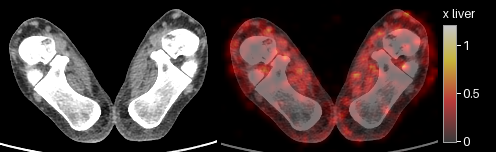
FDG PET/CT, axial slice; left: CT; right: fused PET/CT.
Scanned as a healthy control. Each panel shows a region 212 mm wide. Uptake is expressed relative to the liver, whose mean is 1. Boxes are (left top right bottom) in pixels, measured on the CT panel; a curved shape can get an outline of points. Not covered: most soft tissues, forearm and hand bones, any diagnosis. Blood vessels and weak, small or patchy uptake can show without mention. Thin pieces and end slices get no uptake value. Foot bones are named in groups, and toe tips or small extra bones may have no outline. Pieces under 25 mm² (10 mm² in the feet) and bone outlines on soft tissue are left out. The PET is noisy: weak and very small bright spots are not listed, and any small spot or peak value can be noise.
The slice passes through the ankles or feet.
Outlined structures:
- Left tarsal bones: (129 29 198 128); about 0.1 x liver
- Right tarsal bones: (19 36 100 130); about 0.1 x liver